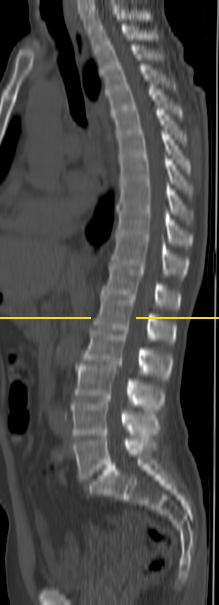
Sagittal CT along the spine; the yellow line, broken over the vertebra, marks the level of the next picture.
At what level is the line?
The slice is at L1.
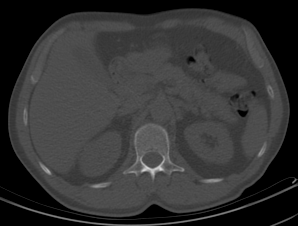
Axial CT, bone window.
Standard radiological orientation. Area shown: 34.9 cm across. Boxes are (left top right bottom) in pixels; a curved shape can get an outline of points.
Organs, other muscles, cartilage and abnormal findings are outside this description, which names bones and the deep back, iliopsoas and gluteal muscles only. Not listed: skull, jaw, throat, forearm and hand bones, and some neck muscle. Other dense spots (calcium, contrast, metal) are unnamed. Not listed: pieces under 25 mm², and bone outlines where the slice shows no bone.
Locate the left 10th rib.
At (267 85 273 97).
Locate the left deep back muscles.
At (157 174 223 202).
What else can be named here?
Left 12th rib: (202 179 222 182)
Right 10th rib: (23 108 26 124)
Left 11th rib: (258 143 266 156)
Right 12th rib: (90 183 109 187)
L1 vertebra: (123 124 183 179)
Right deep back muscles: (82 176 149 205)
Right 11th rib: (39 162 50 174)